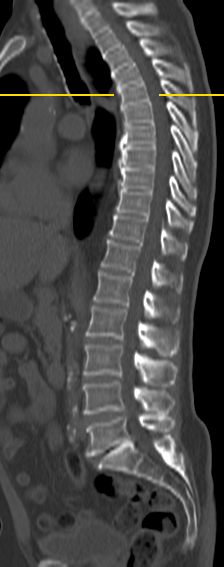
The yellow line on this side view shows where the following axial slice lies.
Level: T5.
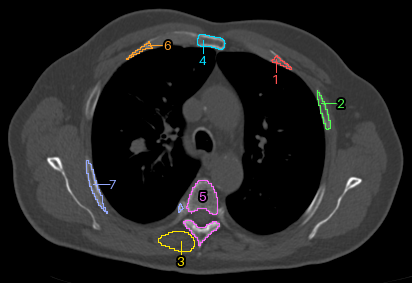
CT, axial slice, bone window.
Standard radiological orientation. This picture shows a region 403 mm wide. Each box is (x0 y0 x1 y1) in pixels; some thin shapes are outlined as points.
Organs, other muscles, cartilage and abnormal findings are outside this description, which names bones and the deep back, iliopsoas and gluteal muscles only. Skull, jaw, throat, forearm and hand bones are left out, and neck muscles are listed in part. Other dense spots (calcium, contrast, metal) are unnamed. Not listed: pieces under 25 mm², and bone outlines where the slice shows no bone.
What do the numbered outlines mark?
1: left 3rd rib
2: left 4th rib
3: right deep back muscles
4: sternum
5: T5 vertebra
6: right 3rd rib
7: right 5th rib
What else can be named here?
Left 5th rib: (300 186 324 225)
Left 6th rib: (220 214 225 223)
Right 4th rib: (86 84 99 119)
Right 6th rib: (174 209 184 221)
Left scapula: outline 352,176 359,178 360,183 344,194 334,213 318,227 310,238 310,233 315,225 333,210 347,180
Right scapula: outline 54,156 61,160 71,191 78,201 92,213 98,228 93,226 91,215 70,194 62,174 48,163 47,159
Left deep back muscles: (206 234 239 254)